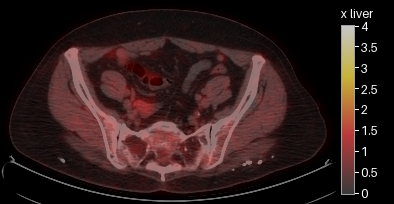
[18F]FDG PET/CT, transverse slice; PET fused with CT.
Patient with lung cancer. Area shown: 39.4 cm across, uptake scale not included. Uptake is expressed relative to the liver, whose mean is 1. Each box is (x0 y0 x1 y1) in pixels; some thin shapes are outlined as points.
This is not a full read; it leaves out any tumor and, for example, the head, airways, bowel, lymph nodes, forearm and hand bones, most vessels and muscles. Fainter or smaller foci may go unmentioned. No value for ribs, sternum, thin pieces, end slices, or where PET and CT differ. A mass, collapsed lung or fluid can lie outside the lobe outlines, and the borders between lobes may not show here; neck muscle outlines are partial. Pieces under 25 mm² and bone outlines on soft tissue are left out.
Pelvis.
On this slice:
Left iliac vein: (200 99 209 107)
Right iliac vein: (123 101 131 109)
Left deep back muscles: (174 173 182 176)
Right deep back muscles: (138 170 156 178)
Left gluteus maximus: outline 263,140 269,143 264,154 220,171 231,157; mean uptake 0.4 times the liver's
Right gluteus maximus: outline 68,137 79,140 102,156 109,167 100,166 86,157 67,141
Left gluteus medius: (228 74 283 152); mean uptake 0.5 times the liver's
Right gluteus medius: (48 76 103 149); mean uptake 0.6 times the liver's
Left gluteus minimus: (246 86 261 112)
Right gluteus minimus: outline 64,65 67,65 68,67 73,86 80,98 81,104 75,100 69,88 64,72
Left psoas: (203 77 228 104); mean uptake 0.4 times the liver's
Left iliacus: outline 249,69 251,70 250,82 238,106 230,114 220,117 219,113 234,103
Right psoas: (102 72 126 99); mean uptake 0.6 times the liver's
Right iliacus: outline 82,67 84,67 85,76 91,85 96,98 111,112 104,111 92,98 83,78
Left ilium: outline 257,55 264,62 259,72 255,95 233,128 221,161 207,169 207,146 212,125 230,116 241,103 250,85 252,59; mean uptake 0.6 times the liver's
Right ilium: outline 72,48 77,51 76,59 81,78 91,99 103,113 120,125 116,139 122,151 122,168 116,167 109,160 100,125 75,87 71,67 64,56; mean uptake 0.7 times the liver's
Sacrum: (119 122 209 180); mean uptake 0.7 times the liver's